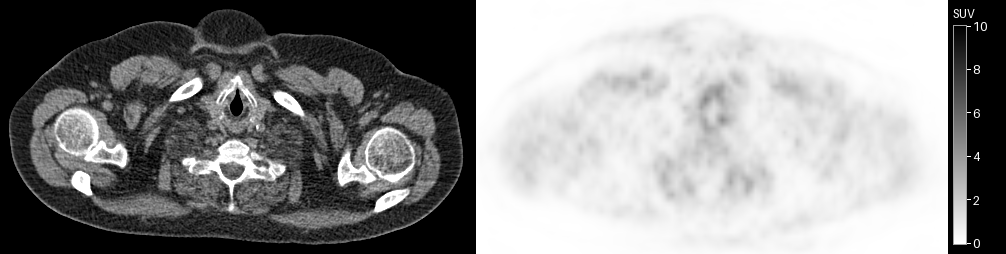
FDG PET/CT, transverse slice; CT on the left, PET in inverted gray scale on the right.
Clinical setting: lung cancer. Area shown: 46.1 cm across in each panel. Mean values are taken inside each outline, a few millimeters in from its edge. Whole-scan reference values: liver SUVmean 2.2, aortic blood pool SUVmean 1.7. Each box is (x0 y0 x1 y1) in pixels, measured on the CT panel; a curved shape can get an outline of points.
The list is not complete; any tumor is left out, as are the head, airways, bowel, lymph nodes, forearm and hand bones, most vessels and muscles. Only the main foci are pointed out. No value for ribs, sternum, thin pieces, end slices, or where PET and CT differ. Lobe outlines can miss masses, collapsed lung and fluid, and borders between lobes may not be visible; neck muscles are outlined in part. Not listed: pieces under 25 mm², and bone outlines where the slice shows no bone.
Lower neck and top of the chest.
[{"structure": "left thyroid lobe", "location": "(249 104 265 129)"}, {"structure": "right thyroid lobe", "location": "(208 102 221 126)"}, {"structure": "left deep back muscles", "location": "(237 180 273 208)", "uptake": "SUVmean 1.4"}, {"structure": "right deep back muscles", "location": "(188 177 222 203)", "uptake": "SUVmean 1.8"}, {"structure": "left clavicle", "location": "(274 91 303 116)", "uptake": "SUVmean 0.7"}, {"structure": "right clavicle", "location": "(170 78 201 101)", "uptake": "SUVmean 1.4"}, {"structure": "left humerus", "location": "(365 128 414 183)", "uptake": "SUVmean 0.8"}, {"structure": "right humerus", "location": "(55 108 100 157)", "uptake": "SUVmean 1.3"}, {"structure": "left scapula", "location": "(338 152 378 184) and (374 189 407 211)", "uptake": "SUVmean 1.0"}, {"structure": "right scapula", "location": "(83 139 126 166) and (71 171 91 194)", "uptake": "SUVmean 1.1"}, {"structure": "vertebrae (parts of two levels)", "location": "(219 140 249 159) and outline 219,156 227,161 218,163 226,180 238,180 242,176 246,166 237,161 245,156 249,156 250,162 256,166 270,169 275,179 245,177 233,184 231,196 230,186 215,169 199,174 190,171 194,161 215,163", "uptake": "SUVmean 2.2"}, {"structure": "right rib", "location": "(183 157 195 164)"}, {"structure": "left rib", "location": "(269 162 284 174)"}]
Focal uptake in the lower neck, near the midline, at (223 84 248 109): peak SUV 4.6 in this picture. There is a focus of increased uptake in the lower neck, near the midline, next to the left thyroid lobe (peak SUV 4.4 in this picture), at (242 114 252 124). There is a focus of increased uptake in the lower neck, left of the midline, next to the left deep back muscles and the spine (peak SUV 3.1 in this picture), at (271 181 275 188). At the edge of a vertebra, degenerative change or muscle can take up FDG; infection, inflammation or a tumor can look the same.